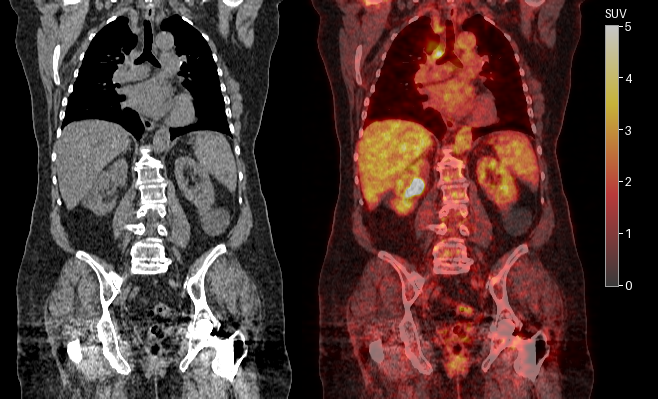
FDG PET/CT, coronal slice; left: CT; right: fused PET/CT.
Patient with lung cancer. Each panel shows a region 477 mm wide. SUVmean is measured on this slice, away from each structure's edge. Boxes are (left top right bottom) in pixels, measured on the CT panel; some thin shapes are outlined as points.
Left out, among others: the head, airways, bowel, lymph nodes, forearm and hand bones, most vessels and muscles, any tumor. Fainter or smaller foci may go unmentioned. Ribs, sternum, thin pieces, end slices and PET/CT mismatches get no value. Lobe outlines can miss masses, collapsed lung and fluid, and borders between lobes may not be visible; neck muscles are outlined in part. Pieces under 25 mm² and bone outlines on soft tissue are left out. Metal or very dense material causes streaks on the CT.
The plane lies in the middle of the trunk.
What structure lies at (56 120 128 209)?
Liver, SUVmean 3.0.
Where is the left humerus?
At (222 0 241 6).
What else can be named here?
Right upper lobe: (78 17 136 76); SUVmean 0.8, well below the liver
Right adrenal gland: (121 140 130 154)
Left psoas: (167 182 188 246); SUVmean 1.1
Left gluteus medius: (208 255 256 321); SUVmean 0.9
Right hip bone: outline 77,251 83,251 99,264 104,272 111,273 111,278 117,291 111,302 108,303 106,310 117,335 118,351 129,367 127,374 118,372 98,347 96,322 103,312 100,301 100,285 93,268 83,259 77,258; SUVmean 1.2
Myocardium: (167 94 195 125); SUVmean 1.3, below the liver
Left iliacus: (191 257 202 272)
Left ribs: (182 17 191 25) and (202 34 207 40) and (212 54 216 61) and (217 69 221 76) and (220 84 224 91) and (224 97 229 104) and (226 109 230 117) and (230 124 233 132) and (236 146 238 153) and (239 172 241 181)
Right femur: (68 337 81 364); SUVmean 0.6
Right kidney: (82 159 127 214); SUVmean 2.5, below the liver
Left gluteus minimus: (211 300 224 317)
Left atrium: (129 81 170 115); SUVmean 2.2, below the liver
Spleen: (192 131 235 192); SUVmean 2.4, below the liver
Right gluteus medius: (50 257 94 327); SUVmean 0.9
Right middle lobe: (71 75 117 96); SUVmean 0.7, well below the liver
Right humerus: (61 0 79 5)
Sacrum: (131 260 167 272) and (112 273 121 287); SUVmean 1.4
Right lower lobe: (62 94 143 138); SUVmean 0.8, well below the liver
Left upper lobe: (161 15 223 106); SUVmean 0.7, well below the liver
Right iliacus: (95 257 106 267)
Left femur: (212 332 244 381); SUVmean 0.8
Right ribs: (107 17 115 23) and (89 34 94 40) and (79 52 83 59) and (74 69 78 76) and (68 86 72 93) and (62 97 66 106) and (60 112 64 119) and (57 129 59 136) and (51 152 54 160) and (53 176 55 183) and (57 199 59 205)
Vertebrae (parts of six levels): (138 152 158 164) and (135 165 163 183) and (139 184 166 203) and (137 204 165 216) and (127 223 143 233) and (158 225 166 235) and (147 238 160 241) and (131 242 164 261); SUVmean 2.0
Right psoas: (112 185 134 244); SUVmean 1.2
Left hip bone: outline 220,244 224,245 225,252 208,266 202,279 205,302 211,314 218,318 218,323 209,333 210,340 207,346 201,347 196,352 182,372 179,368 179,363 189,349 187,330 195,312 195,305 187,291 187,283 201,269 209,253; SUVmean 1.2
Pulmonary artery: (115 62 147 81) and (161 52 174 66); SUVmean 2.1, below the liver
Aorta: (153 129 169 153) and (156 34 172 48); SUVmean 2.5, below the liver
Right scapula: (53 45 59 83)
Left lower lobe: (170 103 231 138); SUVmean 0.6, well below the liver
Left kidney: (175 155 214 213); SUVmean 2.6, similar to the liver
On PET there is increased uptake at (103 178 121 196), in or next to the right kidney (peak above SUV 5, the top of the scale).
There is a focus of increased uptake in the chest, near the midline (peak above SUV 5, the top of the scale), at (134 51 139 55).